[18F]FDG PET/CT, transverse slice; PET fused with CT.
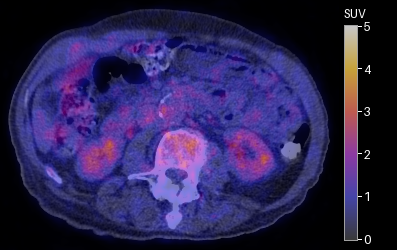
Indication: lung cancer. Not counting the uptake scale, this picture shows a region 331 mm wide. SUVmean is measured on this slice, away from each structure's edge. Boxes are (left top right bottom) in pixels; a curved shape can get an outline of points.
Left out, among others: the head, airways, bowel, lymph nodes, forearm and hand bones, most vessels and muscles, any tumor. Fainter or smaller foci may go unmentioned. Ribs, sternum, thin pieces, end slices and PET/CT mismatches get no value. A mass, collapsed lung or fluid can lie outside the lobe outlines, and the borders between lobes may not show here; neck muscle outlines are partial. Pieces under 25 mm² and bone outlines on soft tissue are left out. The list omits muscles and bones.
The slice passes through the abdomen.
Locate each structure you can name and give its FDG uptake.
Left kidney (225 129 273 180): SUVmean 2.0. The right kidney is at (74 136 123 179), SUVmean 2.1. The liver is at (31 90 55 151) and outline 120,38 121,45 118,48 110,51 87,49 73,62 66,65 62,63 65,52 77,44, SUVmean 1.3. The aorta is at (159 92 186 123), SUVmean 1.5. Inferior vena cava (136 104 159 128): SUVmean 1.7.